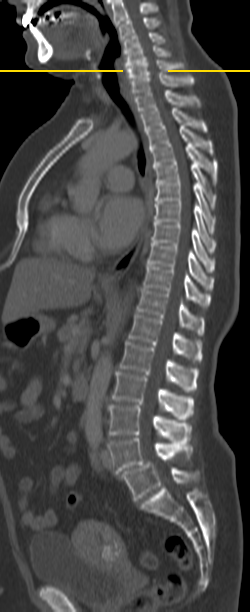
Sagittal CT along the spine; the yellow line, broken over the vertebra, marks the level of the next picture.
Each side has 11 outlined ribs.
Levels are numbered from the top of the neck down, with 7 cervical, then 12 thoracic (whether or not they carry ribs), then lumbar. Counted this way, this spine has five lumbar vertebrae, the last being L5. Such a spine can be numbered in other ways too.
The slice is at C6.
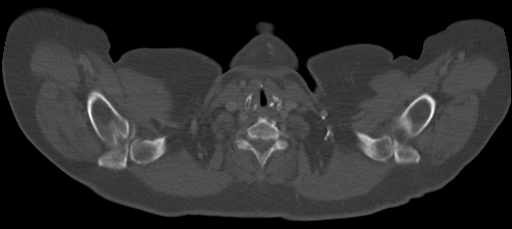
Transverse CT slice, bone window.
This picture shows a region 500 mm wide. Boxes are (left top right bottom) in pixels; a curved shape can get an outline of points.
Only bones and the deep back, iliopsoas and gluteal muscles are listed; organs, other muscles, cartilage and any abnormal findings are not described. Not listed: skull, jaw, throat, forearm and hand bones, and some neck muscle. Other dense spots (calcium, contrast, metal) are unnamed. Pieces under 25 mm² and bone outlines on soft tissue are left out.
[{"structure": "C6", "location": "outline 259,118 275,121 278,131 287,135 278,135 278,142 286,141 286,148 273,150 263,165 251,150 239,148 249,145 264,154 275,144 275,139 256,139 247,134 247,129"}, {"structure": "part of C7", "location": "(235 140 248 147)"}, {"structure": "left clavicle", "location": "(356 133 392 160)"}, {"structure": "right clavicle", "location": "(130 137 166 162)"}, {"structure": "left humerus", "location": "(391 93 435 141)"}, {"structure": "right humerus", "location": "(87 90 131 149)"}, {"structure": "left scapula", "location": "(390 133 419 164)"}, {"structure": "right scapula", "location": "(99 131 133 169)"}, {"structure": "left paraspinal muscles (part)", "location": "(268 152 291 179)"}, {"structure": "right paraspinal muscles (part)", "location": "(224 152 253 175)"}]